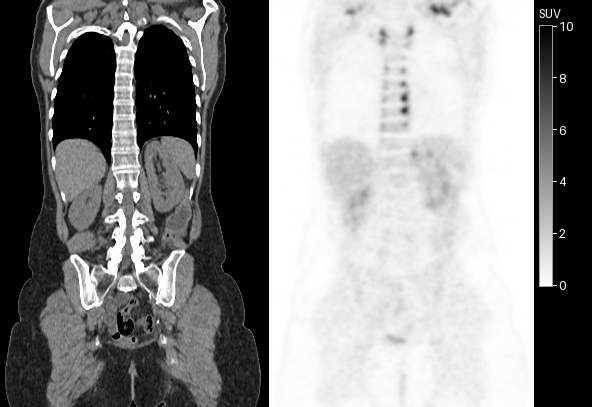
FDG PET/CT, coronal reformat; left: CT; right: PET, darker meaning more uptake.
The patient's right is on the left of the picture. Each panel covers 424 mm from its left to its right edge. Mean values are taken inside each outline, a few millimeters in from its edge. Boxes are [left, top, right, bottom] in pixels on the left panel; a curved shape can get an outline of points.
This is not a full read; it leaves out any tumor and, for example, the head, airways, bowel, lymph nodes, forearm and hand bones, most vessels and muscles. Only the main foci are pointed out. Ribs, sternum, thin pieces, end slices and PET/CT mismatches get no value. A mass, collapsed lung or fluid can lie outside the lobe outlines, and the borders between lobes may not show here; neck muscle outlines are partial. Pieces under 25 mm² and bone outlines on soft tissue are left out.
The plane lies in the back part of the trunk.
Left kidney [144, 144, 183, 211]: mean SUV 2.3. Right kidney, [68, 184, 101, 228], mean SUV 2.2. Liver, [55, 139, 105, 200], mean SUV 1.9. Lower lobe of the left lung [134, 60, 196, 151]: mean SUV 0.5 outside the focus. Lower lobe of the right lung [53, 60, 114, 162]: mean SUV 0.4. Upper lobe of the left lung, [135, 26, 191, 80], mean SUV 0.4. Upper lobe of the right lung, [59, 32, 114, 82], mean SUV 0.4. Spleen, [151, 137, 194, 177], mean SUV 1.6. The left paraspinal muscles are at [128, 4, 147, 23], mean SUV 0.8. Right paraspinal muscles, [105, 6, 122, 27], mean SUV 0.8. The left gluteus maximus is at [172, 285, 218, 404], mean SUV 0.7. Right gluteus maximus, [42, 289, 99, 406], mean SUV 0.6. Left gluteus medius, [175, 255, 193, 307], mean SUV 0.7. Right gluteus medius [62, 259, 79, 308]: mean SUV 0.7. Left psoas muscle: [140, 171, 152, 215]. Right psoas muscle [104, 174, 112, 211]: mean SUV 1.0. Left iliac bone, [158, 249, 183, 305], mean SUV 1.1. Left pelvic bone: [160, 336, 165, 342]. Right iliac bone, [70, 255, 96, 308], mean SUV 1.1. Sacrum, [90, 264, 116, 305] and [136, 263, 161, 301] and [117, 276, 136, 292], mean SUV 0.9. The left scapula is at outline 203,0 213,0 216,8 207,13 199,34 205,75 202,89 203,71 200,43 195,30 188,23 189,21 196,21 203,16 205,12, mean SUV 0.7. The right scapula is at outline 48,6 50,6 51,8 51,16 55,26 62,26 66,23 71,18 72,13 72,18 70,22 67,25 64,25 56,34 52,53 53,74 51,74 49,66 55,32 53,26 49,22 47,14. Vertebrae (parts of 17 levels) [123, 0, 126, 5] and [123, 13, 127, 20] and [137, 19, 145, 25] and [117, 23, 135, 31] and [125, 30, 135, 48] and [112, 32, 122, 40] and [116, 47, 133, 63] and [115, 62, 133, 76] and [114, 75, 132, 87] and [113, 88, 132, 102] and [113, 103, 133, 117] and [111, 118, 135, 132] and [111, 133, 138, 149] and [111, 152, 138, 168] and [113, 171, 138, 187] and [133, 191, 138, 202] and [115, 193, 121, 202] and outline 119,208 121,208 122,215 124,216 122,237 120,235 119,221 113,220 112,222 107,222 105,220 107,216 115,214 and [132, 210, 147, 224] and [111, 227, 124, 256] and outline 137,229 141,229 143,238 152,236 153,239 144,241 143,243 142,240 139,239 138,247 134,252 130,236 133,236 137,232 and [131, 246, 150, 263] and [106, 248, 121, 265]: mean SUV 1.3. Right ribs at outline 83,26 98,26 99,28 105,28 110,33 105,35 97,31 84,31 67,42 72,32 and [114, 45, 116, 52] and [60, 51, 66, 59] and [55, 69, 61, 80] and [51, 88, 56, 100] and [49, 109, 53, 119] and [48, 129, 51, 140] and [51, 156, 54, 168] and [60, 191, 63, 198]. The left ribs are at [158, 17, 179, 29] and [136, 32, 141, 38] and [182, 38, 190, 48] and [189, 56, 194, 67] and [193, 75, 197, 85] and [195, 96, 199, 106] and [196, 113, 199, 125] and [197, 135, 200, 147] and [196, 163, 199, 175] and [189, 188, 192, 198].
There is a focus of increased uptake in the chest, left of the midline, next to the lower lobe of the left lung and the spine (SUV up to 7.9 here), at [131, 94, 139, 100]. There is a focus of increased uptake in the left lung field, in or next to the lower lobe of the left lung (SUV up to 7.9 here), at [131, 105, 139, 115]. There is a focus of increased uptake in the lower neck, left of the midline (SUV up to 7.4 here), at [159, 0, 188, 16]. A focus of increased uptake lies in the chest, left of the midline, next to the upper lobe of the left lung and the spine, at [138, 26, 144, 35]; SUV up to 5.7 here. A focus of increased uptake lies in the chest, right of the midline, next to the upper lobe of the right lung and the right paraspinal muscles, at [110, 28, 117, 44]; SUV up to 5.6 here. Focal uptake in the chest, left of the midline, next to the spine and the lower lobe of the left lung, at [132, 83, 135, 85]: SUV up to 5.5 here. Uptake next to a vertebra can come from degenerative change or muscle, though infection, inflammation or a tumor can look alike.